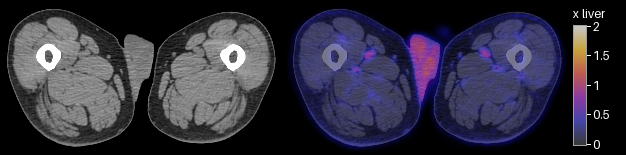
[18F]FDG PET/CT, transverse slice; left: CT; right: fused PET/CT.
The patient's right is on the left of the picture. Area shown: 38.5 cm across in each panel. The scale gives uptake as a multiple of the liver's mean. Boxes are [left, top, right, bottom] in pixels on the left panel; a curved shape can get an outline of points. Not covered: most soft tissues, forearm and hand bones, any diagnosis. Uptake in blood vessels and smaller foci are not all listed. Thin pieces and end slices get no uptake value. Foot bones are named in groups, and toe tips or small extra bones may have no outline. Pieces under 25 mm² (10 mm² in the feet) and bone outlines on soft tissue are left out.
Thighs.
Outlined structures:
Left femur: [220, 44, 245, 70]; mean uptake 0.2 times the liver's
Right femur: [36, 43, 60, 70]; mean uptake 0.2 times the liver's